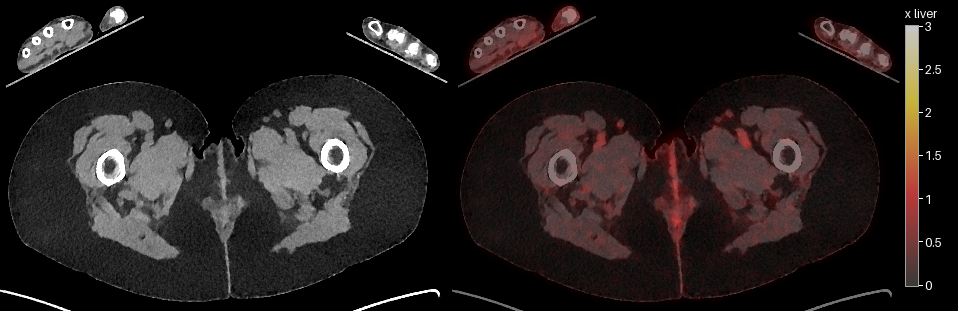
FDG PET/CT, transverse slice; left: CT; right: fused PET/CT.
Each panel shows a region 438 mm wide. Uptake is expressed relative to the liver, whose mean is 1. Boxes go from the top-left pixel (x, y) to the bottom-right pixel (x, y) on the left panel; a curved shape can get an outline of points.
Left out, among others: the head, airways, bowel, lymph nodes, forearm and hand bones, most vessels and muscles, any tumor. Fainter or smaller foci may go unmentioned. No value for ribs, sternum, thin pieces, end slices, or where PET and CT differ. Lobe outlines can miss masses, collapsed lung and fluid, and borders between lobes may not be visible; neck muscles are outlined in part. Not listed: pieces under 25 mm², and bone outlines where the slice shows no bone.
Level of the upper thighs, below the pelvic bones.
Structures:
- Left gluteus maximus: (287, 191) to (347, 247); mean uptake 0.3 times the liver's
- Right gluteus maximus: (90, 201) to (170, 256); mean uptake 0.2 times the liver's
- Left femur: (321, 137) to (349, 172); mean uptake 0.2 times the liver's
- Right femur: (96, 148) to (125, 184); mean uptake 0.2 times the liver's